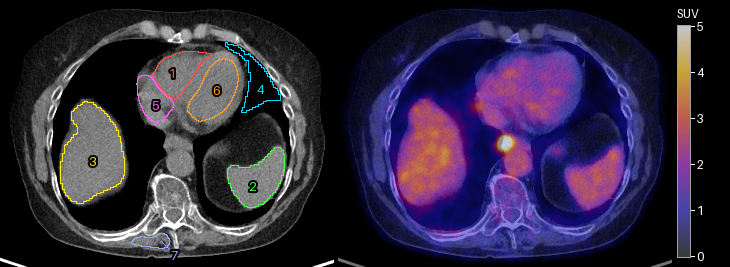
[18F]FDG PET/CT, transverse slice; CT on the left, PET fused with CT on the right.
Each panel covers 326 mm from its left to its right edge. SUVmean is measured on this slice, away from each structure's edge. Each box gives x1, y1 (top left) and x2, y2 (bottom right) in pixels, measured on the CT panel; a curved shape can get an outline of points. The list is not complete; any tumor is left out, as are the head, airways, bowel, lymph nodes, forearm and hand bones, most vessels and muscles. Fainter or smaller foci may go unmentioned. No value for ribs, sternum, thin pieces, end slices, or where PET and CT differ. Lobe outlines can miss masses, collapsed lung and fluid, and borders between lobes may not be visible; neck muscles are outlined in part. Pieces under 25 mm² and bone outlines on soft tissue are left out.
Level of the lung bases and upper abdomen.
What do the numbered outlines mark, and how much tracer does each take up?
1: right ventricle, mean SUV 2.0, below the liver
2: spleen, mean SUV 2.5, below the liver
3: liver, mean SUV 3.0
4: upper lobe of the left lung, mean SUV 0.4, well below the liver
5: right atrium, mean SUV 2.0, below the liver
6: left ventricle, mean SUV 2.0, below the liver
7: right paraspinal muscles, mean SUV 0.9
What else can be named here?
Lower lobe of the left lung: outline 267,101 281,101 281,110 287,119 287,141 278,119 266,110 256,110 236,121 207,146 200,159 200,170 204,196 221,211 248,213 272,202 265,212 248,221 237,224 219,222 208,215 197,191 194,142 226,127 237,114 246,113
Lower lobe of the right lung: outline 110,93 132,96 143,126 163,133 161,147 164,151 148,175 140,215 133,223 117,229 90,227 77,220 68,207 70,204 81,212 100,207 120,194 130,178 130,157 122,122 109,107 97,100 97,97 and x1=53 y1=101 x2=73 y2=170; mean SUV 0.8, well below the liver
Middle lobe of the right lung: x1=62 y1=40 x2=167 y2=101; mean SUV 0.4, well below the liver
Heart muscle: outline 221,51 238,57 245,73 245,85 233,113 216,126 204,127 199,122 222,113 235,95 239,81 235,63 225,57 215,60 206,70 186,109 179,98 199,67; mean SUV 1.6, below the liver
Aorta: x1=167 y1=150 x2=193 y2=176; mean SUV 2.5, below the liver
IVC: x1=145 y1=117 x2=169 y2=127
Left paraspinal muscles: x1=179 y1=230 x2=221 y2=246; mean SUV 0.8
Sternum: x1=166 y1=32 x2=185 y2=42
Vertebrae (parts of two levels): x1=145 y1=174 x2=201 y2=235 and x1=170 y1=231 x2=177 y2=247; mean SUV 1.4
Right ribs: x1=63 y1=62 x2=78 y2=80 and x1=52 y1=89 x2=60 y2=100 and x1=47 y1=106 x2=55 y2=121 and x1=47 y1=130 x2=52 y2=148 and x1=52 y1=174 x2=61 y2=204 and outline 151,208 152,217 144,229 138,233 105,241 93,236 95,234 117,234 130,230 144,220
Left ribs: x1=236 y1=38 x2=251 y2=51 and x1=267 y1=67 x2=278 y2=81 and x1=280 y1=86 x2=290 y2=98 and x1=284 y1=105 x2=293 y2=118 and x1=289 y1=132 x2=294 y2=149 and x1=278 y1=170 x2=290 y2=199 and x1=192 y1=205 x2=200 y2=219 and x1=208 y1=223 x2=254 y2=235
There is a focus of increased uptake in the chest, near the midline, next to the lower lobe of the right lung and the aorta (peak above the display maximum of SUV 5), at x1=159 y1=135 x2=173 y2=150.